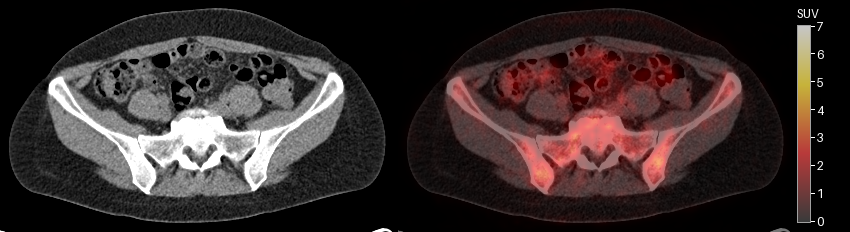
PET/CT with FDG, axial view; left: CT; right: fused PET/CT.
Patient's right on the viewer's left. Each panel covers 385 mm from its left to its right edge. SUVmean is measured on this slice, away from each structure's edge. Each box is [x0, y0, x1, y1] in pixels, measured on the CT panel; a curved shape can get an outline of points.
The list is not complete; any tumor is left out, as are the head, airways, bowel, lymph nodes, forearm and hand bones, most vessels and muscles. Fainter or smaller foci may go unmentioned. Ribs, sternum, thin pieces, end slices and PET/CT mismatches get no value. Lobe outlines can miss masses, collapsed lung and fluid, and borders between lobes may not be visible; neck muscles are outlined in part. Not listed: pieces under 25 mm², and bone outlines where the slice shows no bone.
Pelvic level.
The left iliac artery is at [220, 94, 227, 102]. Right iliac artery: [158, 95, 168, 107]. Left iliac vein: [209, 102, 231, 118]. The right iliac vein is at [158, 108, 170, 121]. Left deep back muscles, [205, 168, 242, 195], SUVmean about 0.5. Right deep back muscles [158, 171, 196, 195]: SUVmean about 0.7. Left gluteus maximus: [274, 174, 284, 181]. The right gluteus maximus is at [94, 168, 131, 188]. Left gluteus medius outline 337,100 341,108 327,138 298,161 274,170 272,159 289,134: SUVmean about 0.5. Right gluteus medius outline 52,105 59,106 121,152 127,162 127,173 118,173 61,141 52,121: SUVmean about 0.5. The left iliacus is at outline 319,83 321,87 313,104 298,116 271,127 257,124 258,119 268,112 294,108, SUVmean about 0.6. Left psoas, [228, 86, 259, 114], SUVmean about 0.7. Right iliacus outline 78,95 97,108 116,112 141,130 125,133 97,121 81,107: SUVmean about 0.5. Right psoas, [129, 91, 162, 118], SUVmean about 0.6. The left ilium is at outline 329,71 339,75 341,93 331,104 309,116 279,140 268,159 264,181 251,190 245,178 245,163 257,148 262,131 288,125 304,114 319,96, SUVmean about 2.1. Right ilium outline 57,75 64,77 74,101 95,122 136,139 145,159 154,169 154,182 148,193 135,184 128,160 118,146 104,133 66,110 49,91 49,83: SUVmean about 2.1. Sacrum, [138, 115, 259, 171], SUVmean about 2.1.